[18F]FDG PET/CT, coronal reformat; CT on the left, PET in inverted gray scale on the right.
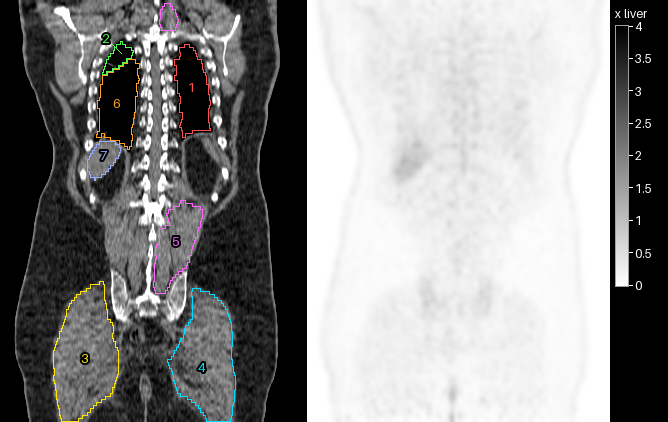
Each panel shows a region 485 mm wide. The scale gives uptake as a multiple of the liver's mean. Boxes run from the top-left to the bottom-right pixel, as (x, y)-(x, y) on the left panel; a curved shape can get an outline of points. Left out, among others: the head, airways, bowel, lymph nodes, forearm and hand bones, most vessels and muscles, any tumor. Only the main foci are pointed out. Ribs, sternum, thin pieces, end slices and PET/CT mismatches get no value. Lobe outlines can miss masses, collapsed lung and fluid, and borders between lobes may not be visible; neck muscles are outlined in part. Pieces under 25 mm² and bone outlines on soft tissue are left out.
The plane lies in the back part of the trunk.
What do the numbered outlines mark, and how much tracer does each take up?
1: lower lobe of the left lung, about 0.3 x liver
2: upper lobe of the right lung, about 0.4 x liver
3: right gluteus maximus, about 0.2 x liver
4: left gluteus maximus, about 0.2 x liver
5: left paraspinal muscles, about 0.2 x liver
6: lower lobe of the right lung, about 0.3 x liver
7: liver, mean uptake on this slice 0.9 times the whole liver's mean
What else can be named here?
Spleen: outline (206, 138) (207, 141) (211, 141) (211, 143) (213, 144) (219, 162) (217, 162) (216, 158) (213, 158) (213, 156) (210, 155) (209, 150) (204, 146) (204, 141) (206, 140)
Right paraspinal muscles: (107, 216)-(147, 296) and (132, 3)-(151, 30); about 0.2 x liver
Left iliac bone: (170, 272)-(186, 318); about 0.5 x liver
Right iliac bone: (111, 272)-(126, 315); about 0.6 x liver
Sacrum: outline (147, 278) (149, 278) (148, 290) (155, 297) (158, 297) (160, 303) (163, 300) (167, 300) (173, 318) (169, 321) (166, 313) (162, 312) (161, 308) (155, 309) (155, 315) (140, 315) (139, 308) (132, 308) (124, 321) (121, 321) (122, 309) (127, 305) (128, 300) (136, 300) (137, 297) (142, 297) (145, 293) (148, 287); about 0.4 x liver
Left scapula: outline (238, 16) (237, 27) (233, 31) (230, 40) (227, 41) (224, 50) (224, 65) (227, 69) (227, 74) (224, 74) (224, 44) (221, 40) (206, 40) (204, 34) (206, 31) (207, 34) (215, 34) (216, 38) (224, 38) (225, 34) (229, 34) (232, 30) (235, 19)
Right scapula: outline (60, 6) (63, 6) (64, 9) (67, 9) (73, 27) (76, 31) (78, 31) (79, 34) (84, 34) (85, 38) (93, 38) (94, 34) (101, 34) (102, 31) (105, 31) (102, 40) (100, 40) (99, 37) (96, 37) (95, 40) (83, 41) (83, 55) (80, 68) (82, 69) (82, 74) (85, 75) (85, 83) (83, 83) (83, 81) (81, 80) (79, 74) (79, 63) (82, 55) (81, 44) (75, 31) (71, 30) (71, 28) (68, 27) (67, 22) (64, 21) (64, 19) (61, 18) (61, 16) (56, 12) (56, 9) (59, 9)
Vertebrae (parts of 17 levels): (154, 0)-(158, 5) and (154, 16)-(156, 21) and (150, 25)-(159, 33) and (138, 31)-(172, 46) and (144, 44)-(149, 55) and (157, 44)-(166, 52) and (160, 59)-(163, 68) and (146, 63)-(149, 71) and (161, 75)-(164, 83) and (147, 78)-(150, 83) and (162, 88)-(166, 99) and (148, 91)-(151, 99) and (148, 103)-(151, 115) and (162, 103)-(167, 115) and (146, 119)-(151, 130) and (162, 119)-(167, 130) and (144, 134)-(150, 149) and (161, 134)-(167, 149) and (160, 153)-(167, 168) and (141, 156)-(148, 168) and (140, 175)-(148, 190) and (158, 175)-(172, 190) and (130, 194)-(170, 224) and (138, 216)-(142, 224) and (162, 219)-(167, 224) and (149, 225)-(155, 240) and (149, 244)-(152, 258) and (146, 263)-(150, 274); about 0.4 x liver
Right ribs: (127, 34)-(135, 40) and (100, 44)-(110, 52) and (135, 47)-(141, 52) and (141, 56)-(145, 68) and (93, 59)-(100, 68) and (91, 72)-(98, 80) and (142, 75)-(145, 87) and (89, 88)-(96, 96) and (141, 88)-(146, 99) and (88, 103)-(94, 112) and (141, 103)-(146, 112) and (88, 119)-(93, 130) and (141, 119)-(145, 124) and (85, 141)-(91, 152) and (137, 141)-(142, 146) and (132, 163)-(139, 171) and (81, 169)-(85, 180) and (90, 194)-(93, 202)
Left ribs: (174, 31)-(204, 43) and (168, 44)-(175, 49) and (202, 50)-(211, 55) and (165, 56)-(171, 65) and (207, 63)-(215, 71) and (165, 72)-(170, 80) and (212, 78)-(219, 87) and (167, 84)-(173, 96) and (213, 97)-(219, 105) and (169, 100)-(174, 112) and (214, 116)-(221, 127) and (170, 122)-(174, 127) and (219, 138)-(226, 149) and (170, 141)-(176, 146) and (171, 166)-(178, 171) and (222, 169)-(227, 180) and (212, 194)-(216, 202)